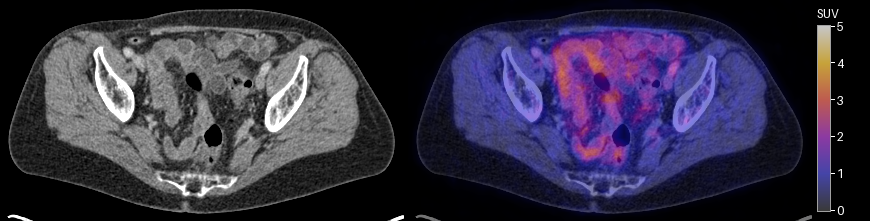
PET/CT with FDG, axial slice; left: CT; right: fused PET/CT.
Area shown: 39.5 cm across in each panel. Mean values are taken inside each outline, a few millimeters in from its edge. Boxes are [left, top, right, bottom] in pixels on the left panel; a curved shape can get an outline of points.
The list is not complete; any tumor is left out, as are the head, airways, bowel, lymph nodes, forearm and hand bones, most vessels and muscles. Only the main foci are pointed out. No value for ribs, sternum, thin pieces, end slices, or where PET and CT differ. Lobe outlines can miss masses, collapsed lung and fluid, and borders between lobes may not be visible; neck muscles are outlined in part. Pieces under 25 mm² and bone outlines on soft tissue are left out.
The slice passes through the pelvis.
Left external iliac artery: [260, 60, 272, 73]. The right external iliac artery is at [123, 48, 132, 56]. Left external iliac vein at [254, 71, 264, 88]. Right external iliac vein at [133, 54, 144, 70]. The left gluteus maximus is at outline 325,131 346,132 346,142 340,147 291,159 250,184 240,181 254,160 273,146 305,134, SUVmean 0.6. The right gluteus maximus is at outline 50,109 126,140 146,159 158,182 144,181 107,156 60,138 48,121, SUVmean 0.6. Left gluteus medius, [280, 63, 355, 138], SUVmean 0.8. The right gluteus medius is at [47, 49, 92, 116] and [103, 122, 113, 128], SUVmean 0.7. The left gluteus minimus is at outline 322,59 333,63 323,95 303,116 291,122 294,112 310,93 314,65, SUVmean 0.8. The right gluteus minimus is at outline 76,46 86,52 90,84 107,111 94,107 71,76 71,51, SUVmean 0.9. The left iliopsoas is at outline 304,42 312,42 313,51 296,60 292,73 281,87 268,90 270,69 288,51, SUVmean 0.8. The right iliopsoas is at outline 90,36 109,40 132,63 132,81 123,81 117,75 102,49 88,41, SUVmean 0.9. Left ilium [265, 56, 307, 131]: SUVmean 1.1. Right ilium, [94, 48, 133, 121], SUVmean 1.0. Sacrum [157, 173, 236, 196]: SUVmean 0.6.